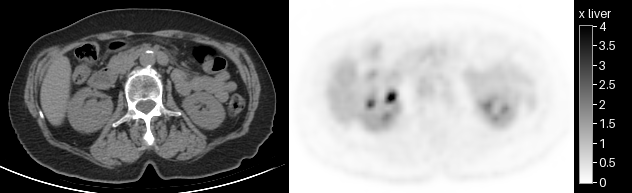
PET/CT with FDG, transverse slice; left: CT; right: PET, darker meaning more uptake.
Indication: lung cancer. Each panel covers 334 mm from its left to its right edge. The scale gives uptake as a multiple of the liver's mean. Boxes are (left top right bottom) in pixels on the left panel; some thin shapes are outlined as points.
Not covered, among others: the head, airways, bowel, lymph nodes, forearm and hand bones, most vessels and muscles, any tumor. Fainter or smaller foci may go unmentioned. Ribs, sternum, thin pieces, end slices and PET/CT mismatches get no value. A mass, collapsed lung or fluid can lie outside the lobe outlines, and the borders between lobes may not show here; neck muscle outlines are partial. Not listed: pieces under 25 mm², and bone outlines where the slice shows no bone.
Abdominal level.
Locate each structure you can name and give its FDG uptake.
On this slice:
Left kidney: (182 92 225 128); mean uptake 1.3 times the liver's
Right kidney: (67 88 112 132); mean uptake 1.4 times the liver's
Liver: (40 55 70 124); here 1.0 times the whole liver's mean
Pancreas: (107 54 121 69)
Stomach: (112 41 126 49)
Aorta: (139 50 155 67); mean uptake 0.7 times the liver's
Inferior vena cava: (118 61 133 73)
Left deep back muscles: (155 119 201 157); mean uptake 0.3 times the liver's
Right deep back muscles: (93 127 142 164); mean uptake 0.3 times the liver's
Left psoas: (166 85 173 105)
Right psoas: (118 97 123 111)
Vertebrae (parts of two levels): outline 142,70 156,73 161,85 162,106 180,114 152,115 148,125 151,136 146,136 147,125 141,117 113,125 129,111 125,93 127,81 133,72 and (146 137 152 142); mean uptake 0.7 times the liver's
On PET there is increased uptake at (78 100 84 107) and (97 91 107 103), in or next to the right kidney (highest among them: peak above 4 times the liver's mean, the top of the scale).